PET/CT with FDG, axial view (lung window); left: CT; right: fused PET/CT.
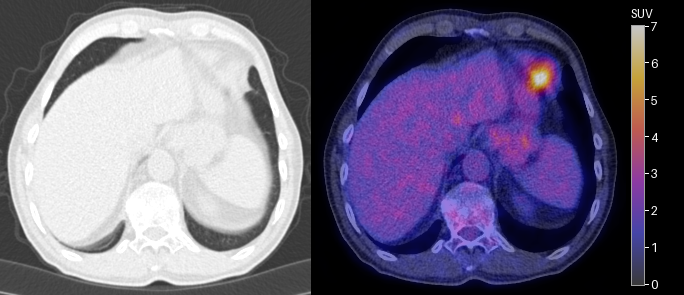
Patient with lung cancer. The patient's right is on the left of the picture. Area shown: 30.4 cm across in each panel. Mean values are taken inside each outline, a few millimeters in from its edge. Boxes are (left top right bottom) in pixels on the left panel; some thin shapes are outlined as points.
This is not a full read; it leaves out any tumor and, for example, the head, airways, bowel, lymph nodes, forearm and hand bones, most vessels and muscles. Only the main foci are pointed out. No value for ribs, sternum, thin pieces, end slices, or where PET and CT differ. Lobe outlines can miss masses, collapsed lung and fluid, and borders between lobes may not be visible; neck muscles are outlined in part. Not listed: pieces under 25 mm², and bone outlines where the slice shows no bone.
Lower chest and upper abdomen.
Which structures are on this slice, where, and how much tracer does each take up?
Left kidney at (204 203 212 211). Liver, (35 49 192 240), mean SUV 2.2. Lower lobe of the left lung, outline 252,87 264,89 271,107 278,143 280,192 268,223 258,236 237,248 218,251 202,245 188,231 184,207 205,226 235,232 254,226 264,216 272,186 272,164 269,147 244,99, mean SUV 0.3. Lower lobe of the right lung: outline 121,221 124,224 123,231 111,248 98,253 85,253 76,249 111,234 and (44 83 66 114). Middle lobe of the right lung, outline 105,36 140,40 124,43 106,60 82,72 67,85 59,83 71,60 88,44, mean SUV 0.2. Upper lobe of the left lung at (249 66 263 88). Spleen (202 135 266 206): mean SUV 2.0. Stomach with its contents (170 67 226 168): mean SUV 2.6; in or next to it: peak above the display maximum of SUV 7. Aorta, (147 149 174 180), mean SUV 1.9. IVC at (130 140 144 151). Left paraspinal muscles, (161 252 224 271), mean SUV 0.9. The right paraspinal muscles are at (93 250 152 273), mean SUV 1.0. Vertebrae (parts of two levels), (145 183 166 188) and (125 200 181 253), mean SUV 2.2. Right ribs: (42 83 52 105) and (28 124 38 142) and (25 163 32 183) and (30 203 44 231) and (116 240 129 253) and (62 250 80 260). Left ribs at (269 93 277 116) and (279 133 286 148) and (279 161 286 179) and (273 200 283 222) and (178 230 199 251) and (233 246 254 259).